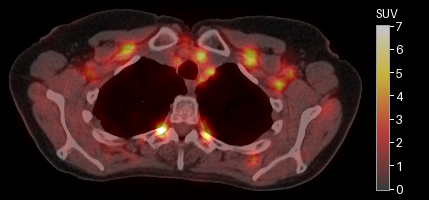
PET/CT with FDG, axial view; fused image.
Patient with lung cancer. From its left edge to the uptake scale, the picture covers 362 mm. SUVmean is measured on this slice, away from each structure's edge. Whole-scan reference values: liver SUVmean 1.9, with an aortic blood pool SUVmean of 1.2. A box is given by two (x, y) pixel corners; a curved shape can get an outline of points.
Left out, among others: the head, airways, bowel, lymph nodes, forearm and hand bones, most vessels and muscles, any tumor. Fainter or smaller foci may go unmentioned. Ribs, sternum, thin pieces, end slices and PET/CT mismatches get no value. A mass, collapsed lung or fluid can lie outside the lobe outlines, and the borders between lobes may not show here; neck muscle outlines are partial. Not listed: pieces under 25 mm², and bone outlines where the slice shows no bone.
The slice passes through the chest.
Structures:
Left upper lobe: (197, 64)-(271, 143); SUVmean 0.4 outside the focus, well below the liver
Right upper lobe: (94, 59)-(185, 135); SUVmean 0.5, well below the liver
Left deep back muscles: (184, 147)-(213, 165); SUVmean 0.7
Right deep back muscles: (144, 144)-(176, 163); SUVmean 0.8
Left clavicle: (199, 30)-(229, 54); SUVmean 0.6
Right clavicle: (149, 28)-(176, 49); SUVmean 0.9
Left scapula: outline (315, 106) (319, 106) (320, 111) (307, 124) (299, 148) (304, 169) (297, 172) (296, 163) (288, 158) (254, 179) (258, 171) (290, 151) (303, 112); SUVmean 0.7
Right scapula: outline (48, 91) (62, 96) (64, 122) (71, 137) (89, 157) (102, 166) (101, 169) (75, 149) (64, 158) (58, 155) (67, 137) (59, 107) (48, 98)
Vertebrae (parts of two levels): (171, 96)-(197, 123) and (151, 129)-(177, 146) and (186, 130)-(211, 152) and (178, 150)-(182, 168); SUVmean 1.2
Right ribs: (114, 56)-(139, 74) and (87, 89)-(97, 103) and (83, 110)-(91, 121) and (132, 126)-(167, 141) and (94, 130)-(120, 145)
Left ribs: (238, 64)-(257, 83) and (269, 99)-(280, 111) and (272, 121)-(280, 132) and outline (200, 130) (229, 146) (248, 146) (261, 139) (268, 141) (268, 145) (253, 154) (237, 149) (213, 147) (199, 133)
Focal uptake at the edge of a right rib, at (155, 120)-(169, 136): peak above SUV 7, the top of the scale. There is a focus of increased uptake at the edge of the left upper lobe (peak SUV 6.3 in this picture), at (199, 120)-(212, 140). There is a focus of increased uptake in the chest, left of the midline, next to the left upper lobe (peak SUV 6.2 in this picture), at (182, 38)-(216, 85). A focus of increased uptake lies in the chest, right of the midline, next to a right rib, at (114, 41)-(136, 63); peak SUV 5.9 in this picture. A focus of increased uptake lies in the chest, left of the midline, next to a left rib, at (242, 47)-(258, 69); peak SUV 5.8 in this picture. There is a focus of increased uptake in the chest, left of the midline (peak SUV 5.7 in this picture), at (271, 68)-(294, 92).